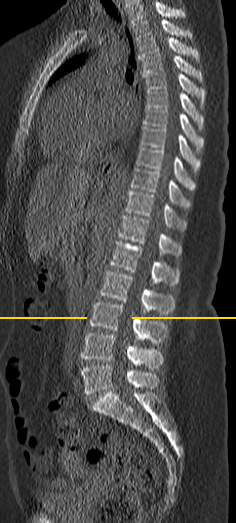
Sagittal CT along the spine; the yellow line, broken over the vertebra, marks the level of the next picture.
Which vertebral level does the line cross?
The slice is at L3.
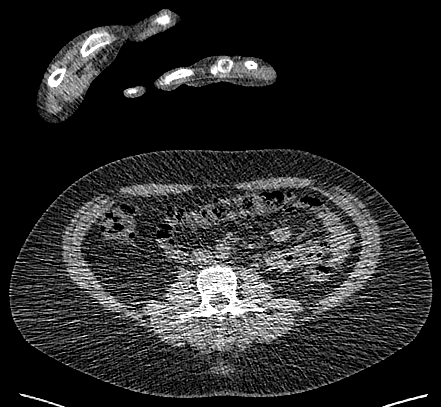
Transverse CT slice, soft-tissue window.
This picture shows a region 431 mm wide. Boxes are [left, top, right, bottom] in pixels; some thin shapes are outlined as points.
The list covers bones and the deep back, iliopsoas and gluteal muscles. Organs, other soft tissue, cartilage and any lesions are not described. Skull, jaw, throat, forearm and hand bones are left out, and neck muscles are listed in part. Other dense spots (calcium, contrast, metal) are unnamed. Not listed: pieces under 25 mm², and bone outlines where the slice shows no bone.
Labeled structures:
- L3 vertebra: outline 217,265 235,273 235,297 243,304 262,308 262,311 212,312 180,317 202,304 197,278 206,268
- Left deep back muscles: [226, 310, 287, 348]
- Right deep back muscles: [157, 319, 216, 349]
- Left psoas: [240, 268, 270, 301]
- Right psoas: [166, 272, 196, 309]